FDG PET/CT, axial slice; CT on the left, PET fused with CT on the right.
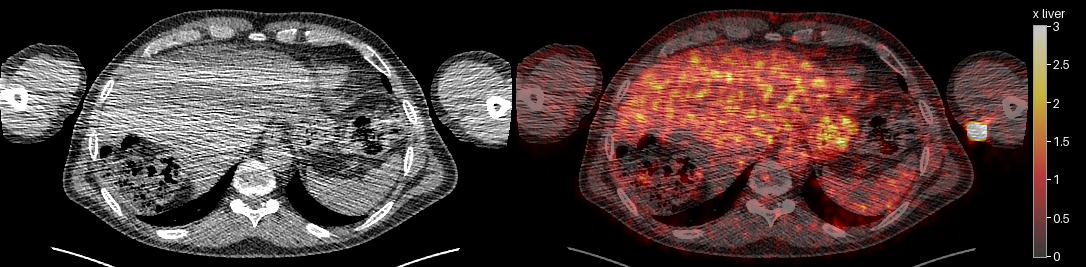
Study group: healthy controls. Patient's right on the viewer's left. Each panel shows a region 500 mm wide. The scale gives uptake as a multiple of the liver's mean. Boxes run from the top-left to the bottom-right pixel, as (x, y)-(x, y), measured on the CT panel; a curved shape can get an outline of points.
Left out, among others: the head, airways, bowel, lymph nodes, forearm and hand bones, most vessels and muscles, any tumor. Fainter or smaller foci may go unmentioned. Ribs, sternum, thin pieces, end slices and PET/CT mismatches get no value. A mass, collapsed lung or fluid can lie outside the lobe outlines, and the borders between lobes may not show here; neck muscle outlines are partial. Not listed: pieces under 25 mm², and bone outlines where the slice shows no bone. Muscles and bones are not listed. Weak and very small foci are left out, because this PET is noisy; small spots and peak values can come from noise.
Level of the lung bases and upper abdomen.
Anatomy and uptake:
- Liver: (100, 52)-(306, 185); here 1.1 times the whole liver's mean
- Left lower lobe: outline (298, 171) (306, 190) (319, 203) (339, 214) (363, 219) (346, 225) (327, 226) (302, 216) (287, 194) (287, 186); mean uptake 0.3 times the liver's
- Right lower lobe: outline (235, 164) (231, 180) (205, 216) (171, 226) (152, 225) (136, 216) (160, 214) (200, 197); mean uptake 0.1 times the liver's
- Left upper lobe: (382, 75)-(390, 91)
- Spleen: (307, 154)-(400, 214); mean uptake 0.7 times the liver's
- Stomach: (299, 117)-(334, 148); mean uptake 1.7 times the liver's; in or next to it: peak uptake 2.9 times the liver's mean
- Right ventricle: (324, 69)-(342, 81)
- Aorta: (262, 143)-(292, 170); mean uptake 0.9 times the liver's
- Inferior vena cava: (235, 131)-(254, 147)
A focus of increased uptake lies in or next to an arm or hand, at (451, 122)-(470, 140); peak above 3 times the liver's mean, the top of the scale.